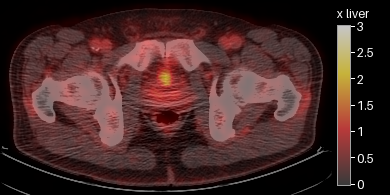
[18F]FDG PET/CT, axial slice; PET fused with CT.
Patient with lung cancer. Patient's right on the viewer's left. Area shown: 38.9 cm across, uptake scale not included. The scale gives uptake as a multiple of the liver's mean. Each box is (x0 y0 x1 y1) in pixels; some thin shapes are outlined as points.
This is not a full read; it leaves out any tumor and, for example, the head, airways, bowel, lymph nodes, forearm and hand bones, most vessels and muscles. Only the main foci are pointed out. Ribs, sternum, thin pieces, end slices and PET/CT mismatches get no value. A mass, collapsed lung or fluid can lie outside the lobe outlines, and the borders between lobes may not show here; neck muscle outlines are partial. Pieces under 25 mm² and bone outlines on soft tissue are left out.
Pelvic level.
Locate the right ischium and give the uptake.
At (93 74 122 145); mean uptake 0.5 times the liver's.
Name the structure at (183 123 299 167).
Left gluteus maximus, mean uptake 0.2 times the liver's.
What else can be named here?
Right femur: (32 70 109 122); mean uptake 0.3 times the liver's
Left pubic bone: (167 39 207 70); mean uptake 0.5 times the liver's
Left femoral artery: (230 36 240 47)
Left femoral vein: (218 37 230 49)
Left acetabulum and ischium: (209 79 240 141); mean uptake 0.3 times the liver's
Right femoral vein: (101 40 110 51)
Right pubic bone: (118 41 162 70); mean uptake 0.7 times the liver's
Left femur: (222 67 300 120); mean uptake 0.3 times the liver's
Right femoral artery: (91 40 99 50)
Urinary bladder: (156 59 174 80); peak uptake 2.1 times the liver's mean
Right iliopsoas: (64 46 90 67); mean uptake 0.3 times the liver's
Right gluteus maximus: (33 122 153 169); mean uptake 0.3 times the liver's
Left iliopsoas: (241 44 273 72); mean uptake 0.2 times the liver's